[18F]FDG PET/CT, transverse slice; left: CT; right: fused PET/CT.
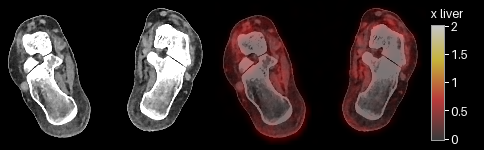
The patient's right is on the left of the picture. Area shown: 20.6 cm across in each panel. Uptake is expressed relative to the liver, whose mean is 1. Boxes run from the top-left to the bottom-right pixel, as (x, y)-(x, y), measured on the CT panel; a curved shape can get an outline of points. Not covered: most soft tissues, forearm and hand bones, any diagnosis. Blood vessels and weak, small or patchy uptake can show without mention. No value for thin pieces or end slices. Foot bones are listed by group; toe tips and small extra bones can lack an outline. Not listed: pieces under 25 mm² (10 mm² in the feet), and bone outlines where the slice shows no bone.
The slice passes through the ankles or feet.
| Structure | Location | Uptake |
|---|---|---|
| left tarsal bones | (140, 24)-(190, 120) | about 0.1 x liver |
| right tarsal bones | (22, 32)-(76, 124) | about 0.1 x liver |